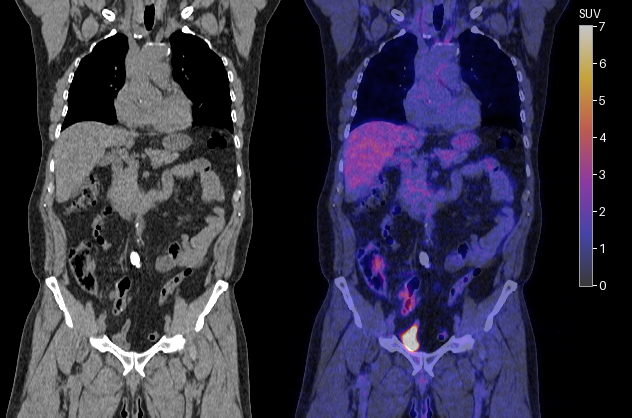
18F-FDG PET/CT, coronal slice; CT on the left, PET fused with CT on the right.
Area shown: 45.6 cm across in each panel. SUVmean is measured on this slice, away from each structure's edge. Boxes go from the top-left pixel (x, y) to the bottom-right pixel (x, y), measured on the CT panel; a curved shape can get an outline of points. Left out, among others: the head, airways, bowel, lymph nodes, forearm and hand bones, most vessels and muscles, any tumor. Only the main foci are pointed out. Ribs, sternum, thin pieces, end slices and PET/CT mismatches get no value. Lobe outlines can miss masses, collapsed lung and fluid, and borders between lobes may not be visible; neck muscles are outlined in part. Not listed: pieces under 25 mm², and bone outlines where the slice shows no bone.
The plane lies in the middle of the trunk.
The urinary bladder is at (112, 334) to (129, 350), peak above SUV 7, the top of the scale. Gallbladder: (101, 156) to (111, 164). Liver, (54, 122) to (134, 201), SUVmean 2.5. Left lower lobe: (205, 118) to (232, 132). The right lower lobe is at (61, 112) to (116, 128). Right middle lobe, (66, 77) to (123, 119), SUVmean 0.5. The left upper lobe is at (169, 32) to (230, 125), SUVmean 0.5. The right upper lobe is at (73, 34) to (127, 80), SUVmean 0.5. The pancreas is at (115, 165) to (137, 203) and (146, 148) to (178, 166), SUVmean 1.9. Stomach (162, 133) to (191, 149): SUVmean 2.1. Left thyroid lobe at (155, 0) to (160, 18). Right thyroid lobe: (136, 0) to (142, 23). The myocardium is at outline (166, 94) (180, 94) (191, 103) (192, 121) (182, 130) (161, 132) (150, 125) (148, 112) (156, 123) (162, 127) (175, 127) (184, 123) (186, 109) (183, 103) (177, 98) (164, 98), SUVmean 1.0. Right atrium (114, 84) to (147, 128): SUVmean 1.3. Left ventricle, (148, 97) to (185, 126), SUVmean 1.4. Aorta, (131, 45) to (168, 102) and (134, 214) to (144, 241), SUVmean 1.4. The left iliac artery is at (164, 315) to (170, 321). Right iliac artery at (99, 313) to (105, 320). The left external iliac or femoral vein is at (164, 321) to (170, 333). Right external iliac or femoral vein: (98, 321) to (105, 331). Portal and splenic vein at (115, 146) to (136, 164) and (151, 163) to (157, 168). Pulmonary artery, (148, 64) to (169, 83), SUVmean 1.5. Left gluteus medius at (220, 311) to (228, 327). The left gluteus minimus is at (209, 296) to (224, 331), SUVmean 0.9. Right gluteus minimus (47, 292) to (57, 321): SUVmean 0.9. Left iliopsoas (171, 287) to (212, 340) and (195, 347) to (212, 380): SUVmean 0.9. Right iliopsoas, (62, 289) to (96, 342) and (56, 347) to (74, 372), SUVmean 1.0. The left hip bone is at outline (176, 334) (181, 334) (184, 339) (182, 348) (175, 351) (155, 351) (142, 367) (144, 376) (141, 376) (135, 368) (134, 354) (149, 351) (162, 336) (171, 337), SUVmean 1.2. Left ilium outline (218, 279) (222, 279) (227, 283) (226, 288) (218, 294) (210, 310) (203, 317) (202, 327) (195, 331) (197, 319) (211, 301) (213, 289): SUVmean 0.8. Right pubic bone, outline (90, 336) (105, 336) (121, 351) (130, 352) (133, 360) (130, 370) (123, 374) (124, 367) (117, 356) (111, 351) (101, 351) (91, 346) (89, 342), SUVmean 1.5. Right ilium, outline (50, 276) (55, 277) (57, 288) (69, 313) (71, 327) (65, 321) (65, 315) (54, 297) (54, 292) (46, 284) (45, 279), SUVmean 1.1. The left clavicle is at (181, 6) to (192, 18). Right clavicle (103, 9) to (114, 21): SUVmean 1.0. Right ribs at (104, 30) to (114, 38) and (89, 43) to (95, 51) and (75, 58) to (79, 65) and (68, 73) to (72, 81) and (63, 90) to (67, 98) and (62, 105) to (67, 115) and (56, 124) to (60, 136) and (50, 161) to (53, 170). Left ribs at (182, 26) to (194, 35) and (205, 39) to (210, 48) and (222, 56) to (226, 65) and (227, 71) to (232, 81) and (230, 90) to (234, 100) and (231, 111) to (235, 121) and (235, 135) to (238, 147) and (237, 163) to (239, 173).
Increased uptake in or close to the urinary bladder lies at (112, 324) to (129, 351); peak above SUV 7, the top of the scale.